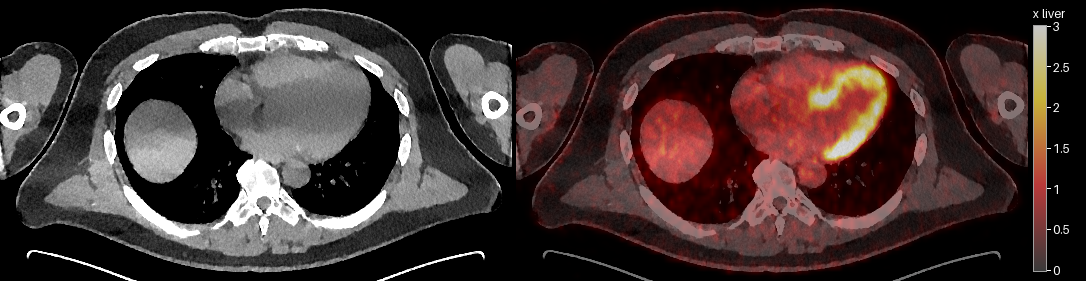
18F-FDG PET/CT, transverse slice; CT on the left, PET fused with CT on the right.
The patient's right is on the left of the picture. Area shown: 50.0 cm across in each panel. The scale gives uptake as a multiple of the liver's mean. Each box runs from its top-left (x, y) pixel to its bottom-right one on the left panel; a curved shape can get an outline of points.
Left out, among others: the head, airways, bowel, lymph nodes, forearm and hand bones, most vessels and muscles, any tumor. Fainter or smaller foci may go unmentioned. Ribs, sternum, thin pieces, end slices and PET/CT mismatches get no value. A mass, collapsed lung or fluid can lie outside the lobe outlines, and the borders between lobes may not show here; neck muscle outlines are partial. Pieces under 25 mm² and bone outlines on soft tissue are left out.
Lower chest and upper abdomen.
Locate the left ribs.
At (320, 43) to (327, 49) and (355, 55) to (382, 76) and (394, 89) to (408, 114) and (398, 134) to (410, 165) and outline (281, 190) (306, 214) (324, 220) (350, 217) (364, 209) (381, 192) (385, 191) (385, 197) (370, 216) (356, 225) (331, 228) (315, 224) (296, 213) (281, 199).
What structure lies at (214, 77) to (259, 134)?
Right atrium, mean uptake 0.8 times the liver's.
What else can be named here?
Left deep back muscles: (269, 218) to (314, 246); mean uptake 0.4 times the liver's
Sternum: (237, 36) to (267, 51)
Left atrium: (244, 126) to (303, 156); mean uptake 0.9 times the liver's
Right middle lobe: (116, 53) to (235, 125); mean uptake 0.2 times the liver's
Right deep back muscles: (214, 220) to (259, 250); mean uptake 0.3 times the liver's
Left upper lobe: (347, 70) to (400, 155); mean uptake 0.2 times the liver's
Liver: (124, 99) to (195, 184); here 0.9 times the whole liver's mean
Left lower lobe: (293, 148) to (397, 216); mean uptake 0.3 times the liver's
Myocardium: outline (335, 66) (353, 67) (367, 78) (370, 105) (356, 133) (337, 153) (312, 159) (304, 154) (304, 150) (322, 149) (333, 143) (354, 120) (361, 103) (360, 84) (350, 74) (332, 74) (297, 102) (278, 104) (298, 83); mean uptake 2.5 times the liver's
Right lower lobe: (115, 122) to (251, 224); mean uptake 0.4 times the liver's
Vertebrae (parts of two levels): (232, 162) to (297, 225) and (261, 220) to (268, 234); mean uptake 0.4 times the liver's
Right ribs: (134, 55) to (157, 69) and (107, 83) to (122, 108) and (104, 130) to (116, 163) and outline (124, 186) (130, 187) (149, 209) (173, 224) (178, 231) (199, 233) (178, 236) (164, 230) (132, 205) (124, 194) and outline (242, 190) (246, 195) (245, 202) (230, 220) (214, 228) (214, 225) (232, 207)
Right humerus: (0, 103) to (25, 130); mean uptake 0.2 times the liver's
Aorta: (282, 162) to (309, 187); mean uptake 0.9 times the liver's
Left humerus: (482, 91) to (509, 118); mean uptake 0.2 times the liver's
Left ventricle: (274, 74) to (360, 149); mean uptake 1.4 times the liver's
Right ventricle: (249, 55) to (339, 103); mean uptake 0.9 times the liver's